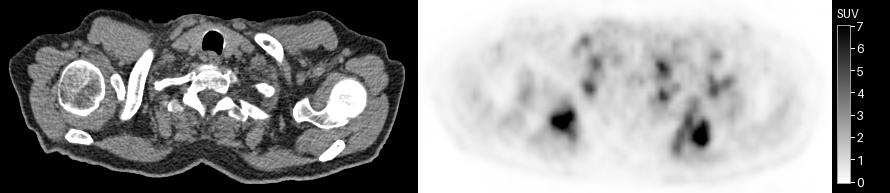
FDG PET/CT, transverse slice; left: CT; right: PET, darker meaning more uptake.
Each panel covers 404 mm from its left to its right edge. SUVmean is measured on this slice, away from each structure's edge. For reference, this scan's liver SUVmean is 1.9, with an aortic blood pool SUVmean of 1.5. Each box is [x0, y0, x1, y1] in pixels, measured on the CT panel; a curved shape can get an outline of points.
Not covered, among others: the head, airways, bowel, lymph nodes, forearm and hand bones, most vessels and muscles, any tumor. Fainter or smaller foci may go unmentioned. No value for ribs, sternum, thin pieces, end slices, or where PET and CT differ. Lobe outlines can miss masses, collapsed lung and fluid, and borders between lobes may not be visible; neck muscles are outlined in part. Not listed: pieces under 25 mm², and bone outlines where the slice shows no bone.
Level of the thoracic inlet.
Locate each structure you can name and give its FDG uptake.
Left thyroid lobe [215, 27, 239, 57]: SUVmean 1.5, below the liver. Right thyroid lobe, [188, 26, 214, 50], SUVmean 1.5, below the liver. Left deep back muscles [211, 115, 240, 140]: SUVmean 1.0. The right deep back muscles are at [173, 110, 200, 135], SUVmean 0.8. The left clavicle is at [254, 33, 282, 60], SUVmean 1.5. Right clavicle, [121, 48, 154, 118], SUVmean 1.1. Left humerus, [328, 79, 365, 118], SUVmean 0.6. Right humerus, [58, 61, 104, 116], SUVmean 0.7. Left scapula, [293, 99, 350, 128] and [320, 139, 344, 161], SUVmean 1.3. Right scapula, [111, 75, 127, 109] and [66, 129, 91, 144], SUVmean 1.0. Vertebrae (parts of three levels) [200, 65, 210, 68] and [184, 72, 229, 117] and [224, 98, 246, 120] and [210, 99, 227, 115] and [168, 101, 181, 111]: SUVmean 1.7. The right rib is at [154, 74, 191, 89]. Left ribs: [256, 84, 272, 95] and [239, 100, 266, 118].
Increased uptake in the lower neck, left of the midline covers [253, 97, 293, 156] (peak above SUV 7, the top of the scale). Focal uptake in the lower neck, right of the midline, next to the right clavicle, at [129, 99, 159, 142]: peak above SUV 7, the top of the scale. A focus of increased uptake lies in the lower neck, left of the midline, next to a left rib and the spine, at [233, 54, 258, 104]; peak SUV 6.1 in this picture. Focal uptake in the lower neck, right of the midline, next to a right rib, at [164, 82, 178, 97]: peak SUV 5.3 in this picture. A focus of increased uptake lies in the lower neck, left of the midline, at [288, 73, 316, 99]; peak SUV 4.8 in this picture. Focal uptake in the lower neck, right of the midline, next to a right rib, at [166, 54, 184, 78]: peak SUV 4.4 in this picture.